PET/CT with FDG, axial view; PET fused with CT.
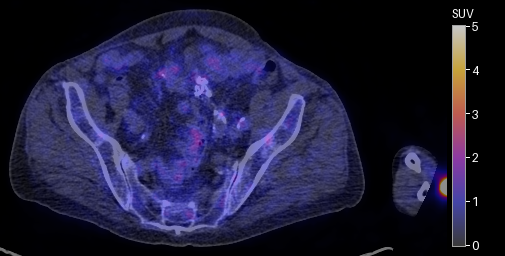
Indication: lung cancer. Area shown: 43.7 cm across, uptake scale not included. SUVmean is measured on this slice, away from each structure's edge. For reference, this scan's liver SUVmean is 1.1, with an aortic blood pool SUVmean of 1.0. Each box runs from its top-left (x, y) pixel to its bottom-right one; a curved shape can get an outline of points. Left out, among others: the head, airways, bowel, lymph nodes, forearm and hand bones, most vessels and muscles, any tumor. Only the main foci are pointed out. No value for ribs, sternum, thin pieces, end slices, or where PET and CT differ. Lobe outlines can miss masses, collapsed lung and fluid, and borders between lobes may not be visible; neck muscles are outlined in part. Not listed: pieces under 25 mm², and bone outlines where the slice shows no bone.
Pelvis.
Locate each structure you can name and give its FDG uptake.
[{"structure": "left iliac artery", "location": "(237, 116) to (248, 129) and (197, 84) to (207, 94) and (214, 110) to (222, 120)"}, {"structure": "right iliac artery", "location": "(125, 109) to (136, 122)"}, {"structure": "left iliac vein", "location": "(228, 126) to (240, 138)"}, {"structure": "right iliac vein", "location": "(129, 116) to (144, 132)"}, {"structure": "left gluteus maximus", "location": "outline (314, 180) (334, 180) (336, 185) (317, 199) (268, 212) (245, 225) (235, 222) (243, 210) (262, 200) (271, 190)", "uptake": "SUVmean about 0.5"}, {"structure": "right gluteus maximus", "location": "outline (35, 164) (56, 167) (87, 181) (113, 198) (124, 210) (127, 220) (112, 219) (52, 188) (35, 172)", "uptake": "SUVmean about 0.4"}, {"structure": "left gluteus medius", "location": "(268, 115) to (342, 182)", "uptake": "SUVmean about 0.5"}, {"structure": "right gluteus medius", "location": "(28, 99) to (99, 177)", "uptake": "SUVmean about 0.4"}, {"structure": "left gluteus minimus", "location": "outline (314, 106) (321, 107) (325, 115) (310, 140) (296, 151) (274, 160) (275, 155) (302, 131) (309, 109)", "uptake": "SUVmean about 0.4"}, {"structure": "right gluteus minimus", "location": "outline (51, 90) (59, 92) (63, 114) (90, 151) (81, 149) (58, 128) (49, 106) (48, 93)", "uptake": "SUVmean about 0.4"}, {"structure": "left iliopsoas", "location": "(248, 79) to (310, 137)", "uptake": "SUVmean about 0.5"}, {"structure": "right iliopsoas", "location": "(68, 72) to (127, 132)", "uptake": "SUVmean about 0.5"}, {"structure": "left ilium", "location": "outline (294, 93) (304, 99) (297, 134) (271, 158) (244, 202) (231, 211) (229, 192) (237, 177) (238, 163) (245, 157) (249, 146) (278, 122)", "uptake": "SUVmean about 0.9"}, {"structure": "right ilium", "location": "outline (63, 83) (76, 83) (80, 87) (94, 122) (116, 139) (122, 150) (120, 169) (128, 189) (127, 199) (122, 205) (106, 182) (97, 153) (69, 122)", "uptake": "SUVmean about 0.7"}, {"structure": "sacrum", "location": "outline (123, 155) (130, 158) (136, 179) (151, 193) (144, 196) (144, 203) (152, 215) (161, 214) (158, 200) (175, 204) (194, 203) (194, 215) (198, 220) (211, 211) (215, 192) (225, 185) (228, 170) (236, 163) (236, 174) (228, 189) (228, 211) (216, 226) (198, 226) (191, 231) (181, 229) (177, 234) (174, 229) (141, 222) (140, 216) (129, 208) (131, 187) (121, 165)", "uptake": "SUVmean about 0.9"}]
There is a focus of increased uptake at the level of the pelvis, 26 cm left of the midline (peak over SUV 5, where the scale ends), at (440, 178) to (446, 195).